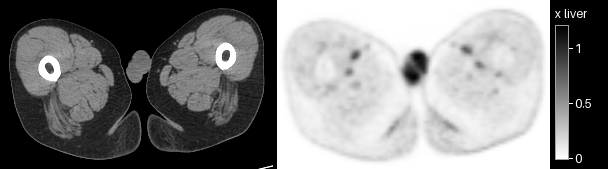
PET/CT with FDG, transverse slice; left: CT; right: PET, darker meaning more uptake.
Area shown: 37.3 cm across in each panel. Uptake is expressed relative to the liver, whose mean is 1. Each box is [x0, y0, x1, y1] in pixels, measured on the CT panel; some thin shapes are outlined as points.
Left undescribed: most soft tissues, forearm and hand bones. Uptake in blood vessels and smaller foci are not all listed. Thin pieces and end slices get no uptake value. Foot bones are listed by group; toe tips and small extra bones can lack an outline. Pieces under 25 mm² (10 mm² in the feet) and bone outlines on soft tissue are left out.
Thigh level.
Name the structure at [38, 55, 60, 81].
Right femur, about 0.1 x liver.
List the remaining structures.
Left femur: [215, 42, 235, 69]; about 0.1 x liver